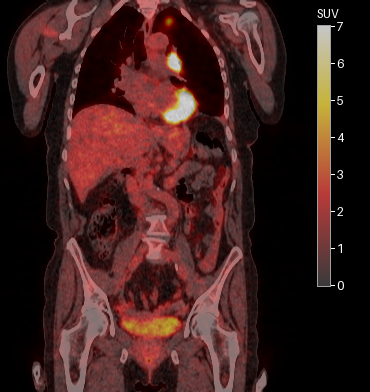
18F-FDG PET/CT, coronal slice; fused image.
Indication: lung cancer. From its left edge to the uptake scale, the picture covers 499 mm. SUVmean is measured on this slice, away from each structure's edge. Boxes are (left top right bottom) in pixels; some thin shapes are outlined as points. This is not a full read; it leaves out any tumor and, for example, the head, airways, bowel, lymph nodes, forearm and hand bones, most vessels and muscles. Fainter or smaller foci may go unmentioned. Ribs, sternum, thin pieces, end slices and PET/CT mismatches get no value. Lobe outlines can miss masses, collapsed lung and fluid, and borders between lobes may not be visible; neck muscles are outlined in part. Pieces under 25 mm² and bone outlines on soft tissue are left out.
The plane lies in the middle of the trunk.
Structures:
Urinary bladder: (121 319 179 337); peak SUV 5.0 in this picture
Liver: (68 105 151 202); SUVmean 2.2
Right lower lobe: (108 99 132 112) and (73 111 75 115)
Right middle lobe: (73 84 123 112); SUVmean 0.6
Left upper lobe: (153 9 222 115) and (171 77 181 85); SUVmean 0.5
Right upper lobe: (77 8 142 89); SUVmean 0.5
Pancreas: (164 158 179 173); SUVmean 1.5
Stomach: (155 128 189 157); SUVmean 2.0
Myocardium: (163 94 192 123); above SUV 7, the top of the scale
Left atrium: (129 83 171 113); SUVmean 1.7
Right atrium: (135 107 140 112)
Left ventricle: (164 98 184 115); SUVmean 5.5
Aorta: (148 34 168 50) and (143 176 159 198); SUVmean 1.9
Left iliac artery: outline 168,249 173,251 175,260 178,264 179,271 182,277 178,273 174,261 171,258 169,258 167,252
Right iliac artery: (127 257 140 269) and (121 272 126 280)
Left iliac vein: (160 248 168 262) and (185 287 190 297)
Right iliac vein: (134 244 146 258) and (113 279 121 293); SUVmean 1.5
Inferior vena cava: (134 150 143 188) and (133 107 148 128) and (141 195 148 211)
Pulmonary artery: (121 73 144 83) and (151 56 168 68); SUVmean 1.4
Left gluteus medius: (230 261 243 323); SUVmean 0.9
Right gluteus medius: (54 251 73 329); SUVmean 0.9
Left gluteus minimus: (219 276 231 325); SUVmean 0.8
Right gluteus minimus: outline 74,266 78,268 81,274 83,289 81,307 75,318 68,325 65,325 74,307 77,293; SUVmean 0.9
Left iliopsoas: outline 178,236 182,236 185,245 189,249 193,267 199,278 213,274 225,259 217,278 196,297 188,290 176,260 175,244; SUVmean 1.0
Right iliopsoas: outline 138,221 140,223 139,241 135,246 128,267 123,272 123,275 112,285 111,290 107,293 103,292 89,275 85,263 96,270 109,272 112,269 115,249 122,240 125,240 133,232; SUVmean 1.0
Left ilium and acetabulum: outline 235,246 240,249 241,256 232,264 222,281 217,300 217,316 202,314 192,323 189,323 189,333 187,337 183,337 188,315 197,298 218,278 230,254 230,249; SUVmean 1.1
Left inferior pubic (ischiopubic) ramus: (169 351 178 363)
Right ilium and acetabulum: outline 70,238 74,238 79,248 81,260 88,275 106,296 112,325 114,326 114,335 110,335 110,326 99,314 96,312 82,312 84,303 82,274 74,257 69,249 66,248; SUVmean 1.0
Right inferior pubic (ischiopubic) ramus: (120 349 126 363)
Left femur: (191 313 238 391); SUVmean 0.7
Right femur: (59 309 107 391); SUVmean 0.7
Left humerus: (237 11 263 74); SUVmean 0.7
Right humerus: (29 66 43 97); SUVmean 0.8
Left scapula: (218 11 238 35) and (240 0 254 10); SUVmean 1.0
Right scapula: outline 72,0 75,0 76,2 73,8 73,12 76,15 87,13 91,9 96,8 93,9 92,14 80,16 78,20 72,24 69,38 60,38 60,34 65,31 68,25 66,9; SUVmean 0.9
Vertebrae (parts of four levels): (138 0 157 8) and (141 9 154 18) and (146 216 168 233) and (143 238 164 258); SUVmean 1.6
Right ribs: (110 0 128 14) and (91 28 99 37) and (80 49 85 55) and (75 64 79 72) and (72 79 76 87) and (70 94 74 104) and (68 109 71 119) and (66 126 69 138) and (62 150 65 158) and (63 178 68 188)
Left ribs: (158 0 169 3) and (181 9 190 20) and (202 30 208 38) and (214 47 218 53) and (218 58 223 67) and (221 71 225 82) and (225 88 228 98) and (224 105 228 119) and (226 128 231 140) and (232 150 235 160) and (230 180 234 190)
Increased uptake in or close to the urinary bladder lies at (125 323 132 329) and (141 319 176 333); highest among them: peak SUV 5.0 in this picture.
There is a focus of increased uptake in the chest, left of the midline, next to the left upper lobe and the pulmonary artery (peak above SUV 7, the top of the scale), at (167 53 181 72). There is a focus of increased uptake in the left lung field, in or next to the left upper lobe (peak SUV 4.9 in this picture), at (165 17 171 25).